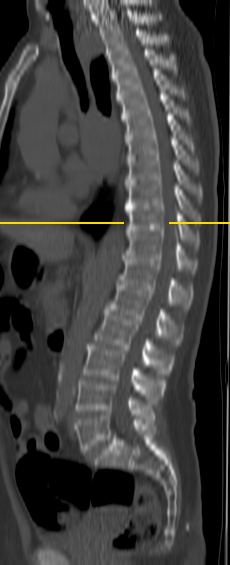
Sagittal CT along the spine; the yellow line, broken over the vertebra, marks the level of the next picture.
Level: T10.
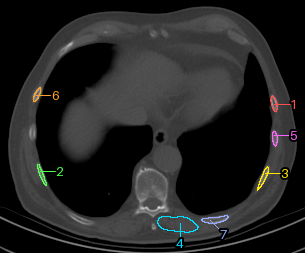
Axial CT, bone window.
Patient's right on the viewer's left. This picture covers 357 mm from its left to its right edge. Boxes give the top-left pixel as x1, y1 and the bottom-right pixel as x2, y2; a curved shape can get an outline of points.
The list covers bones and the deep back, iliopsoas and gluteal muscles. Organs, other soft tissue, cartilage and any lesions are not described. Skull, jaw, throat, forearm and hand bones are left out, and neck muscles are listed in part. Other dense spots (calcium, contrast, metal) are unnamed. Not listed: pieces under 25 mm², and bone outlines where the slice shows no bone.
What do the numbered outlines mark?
1: left 7th rib
2: right 9th rib
3: left 9th rib
4: left deep back muscles
5: left 8th rib
6: right 7th rib
7: left 10th rib
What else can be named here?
T10 vertebra: x1=134 y1=168 x2=168 y2=216
Right 8th rib: x1=30 y1=124 x2=34 y2=140
Right 10th rib: x1=67 y1=212 x2=93 y2=224
Right deep back muscles: x1=108 y1=216 x2=148 y2=233